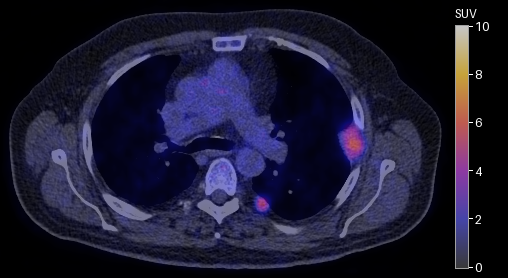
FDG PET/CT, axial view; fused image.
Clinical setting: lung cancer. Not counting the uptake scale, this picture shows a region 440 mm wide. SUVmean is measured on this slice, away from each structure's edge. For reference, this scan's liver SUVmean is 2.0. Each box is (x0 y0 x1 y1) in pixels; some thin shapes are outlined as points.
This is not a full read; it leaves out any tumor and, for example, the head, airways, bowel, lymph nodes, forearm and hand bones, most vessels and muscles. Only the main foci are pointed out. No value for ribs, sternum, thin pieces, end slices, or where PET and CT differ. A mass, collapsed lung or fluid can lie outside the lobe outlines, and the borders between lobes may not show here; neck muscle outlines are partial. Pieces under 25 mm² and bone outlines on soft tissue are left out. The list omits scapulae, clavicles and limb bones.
The slice passes through the chest.
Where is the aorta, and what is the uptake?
At (177 78 208 112) and (235 147 265 177); mean SUV 1.7, similar to the liver.
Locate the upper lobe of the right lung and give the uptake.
At (92 56 196 204); mean SUV 0.6, well below the liver.
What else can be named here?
Left ribs: (284 42 328 69) and (352 96 363 129) and (337 168 357 206) and (278 227 294 232)
Right ribs: (107 56 146 86) and (83 124 94 178) and outline 104,195 131,205 146,215 151,215 142,220 127,217 110,206
Pulmonary artery: outline 221,62 237,71 248,107 279,145 279,150 273,155 255,149 238,132 230,118 193,132 184,129 187,119 203,111 211,101 209,70; mean SUV 1.7, similar to the liver
Left paraspinal muscles: (224 215 263 240); mean SUV 0.7
Right paraspinal muscles: (175 211 213 238); mean SUV 0.7
Sternum: (212 35 246 50)
Vertebra: (205 160 235 195) and (198 199 237 221) and (184 201 189 212); mean SUV 1.7
Lower lobe of the left lung: (254 159 348 218); mean SUV 0.6, well below the liver
Upper lobe of the left lung: (272 50 351 169); mean SUV 0.5, well below the liver
Focal uptake in the chest, left of the midline, next to the upper lobe of the left lung and a left rib, at (343 125 363 158): SUV up to 5.8 here. Focal uptake in the chest, left of the midline, next to the lower lobe of the left lung, at (257 197 267 210): SUV up to 5.1 here.